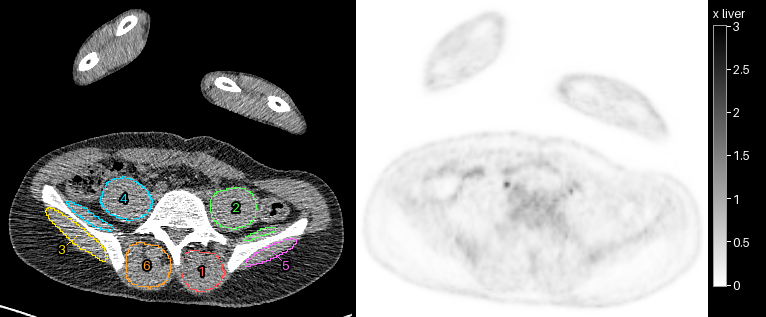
FDG PET/CT, axial slice; CT on the left, PET in inverted gray scale on the right.
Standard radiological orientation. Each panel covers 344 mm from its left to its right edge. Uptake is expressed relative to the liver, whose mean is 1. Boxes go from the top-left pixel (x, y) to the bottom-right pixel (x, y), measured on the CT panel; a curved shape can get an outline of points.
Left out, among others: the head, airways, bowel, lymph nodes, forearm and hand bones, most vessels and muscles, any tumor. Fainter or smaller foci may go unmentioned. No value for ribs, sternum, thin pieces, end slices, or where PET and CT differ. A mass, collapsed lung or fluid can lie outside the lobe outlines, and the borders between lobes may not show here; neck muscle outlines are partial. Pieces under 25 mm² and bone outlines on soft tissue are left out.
Level of the iliac crests.
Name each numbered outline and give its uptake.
1: left deep back muscles, mean uptake 0.3 times the liver's
2: left psoas and iliacus, mean uptake 0.2 times the liver's
3: right gluteus medius, mean uptake 0.2 times the liver's
4: right psoas and iliacus, mean uptake 0.2 times the liver's
5: left gluteus medius, mean uptake 0.2 times the liver's
6: right deep back muscles, mean uptake 0.2 times the liver's
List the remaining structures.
Left iliac artery: (203, 190) to (212, 197)
Right iliac artery: (156, 181) to (165, 189)
Left iliac vein: (194, 191) to (205, 198)
Right iliac vein: (151, 188) to (162, 200)
Left ilium: outline (302, 218) (307, 219) (307, 224) (300, 234) (264, 246) (246, 257) (234, 270) (228, 270) (228, 261) (237, 245) (283, 232); mean uptake 0.5 times the liver's
Right ilium: outline (44, 185) (51, 186) (77, 216) (118, 240) (124, 257) (119, 270) (115, 269) (109, 253) (96, 237) (43, 199); mean uptake 0.5 times the liver's
Vertebra: (137, 191) to (225, 264); mean uptake 0.7 times the liver's